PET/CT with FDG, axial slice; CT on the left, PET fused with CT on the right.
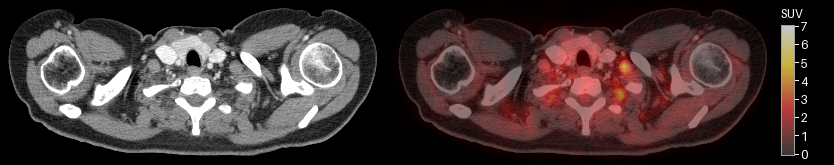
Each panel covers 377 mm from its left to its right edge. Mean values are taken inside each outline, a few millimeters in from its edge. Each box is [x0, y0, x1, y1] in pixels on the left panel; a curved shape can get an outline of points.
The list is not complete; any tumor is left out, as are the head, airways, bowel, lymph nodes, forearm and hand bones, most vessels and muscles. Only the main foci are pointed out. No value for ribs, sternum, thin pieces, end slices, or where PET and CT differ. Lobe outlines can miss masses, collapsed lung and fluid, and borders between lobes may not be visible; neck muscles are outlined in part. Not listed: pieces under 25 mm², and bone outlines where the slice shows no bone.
The slice passes through the thoracic inlet.
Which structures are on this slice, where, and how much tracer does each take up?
Anatomy and uptake:
- Left lobe of the thyroid: [192, 37, 210, 61]
- Right lobe of the thyroid: [172, 37, 191, 59]; mean SUV 1.8
- Left paraspinal muscles: [201, 110, 228, 131]; mean SUV 1.2
- Right paraspinal muscles: [161, 107, 189, 128]; mean SUV 1.0
- Left clavicle: [240, 52, 261, 77]
- Right clavicle: [92, 68, 130, 104]; mean SUV 0.7
- Left humerus: [299, 43, 342, 88]; mean SUV 0.3
- Right humerus: [41, 45, 84, 93]; mean SUV 0.3
- Left scapula: [281, 68, 316, 96] and [299, 106, 317, 127]; mean SUV 0.9
- Right scapula: [60, 104, 80, 117]
- Vertebrae (parts of two levels): [181, 76, 209, 94] and outline 178,98 183,99 192,107 200,107 204,103 214,101 200,115 197,134 192,132 192,116 183,106 175,102 and [206, 98, 214, 102] and [220, 106, 229, 112]; mean SUV 2.1
- Right rib: [144, 86, 164, 95]
- Left rib: [236, 84, 251, 92]
Focal uptake in the lower neck, left of the midline, at [231, 63, 237, 70]: SUV up to 4.6 here.